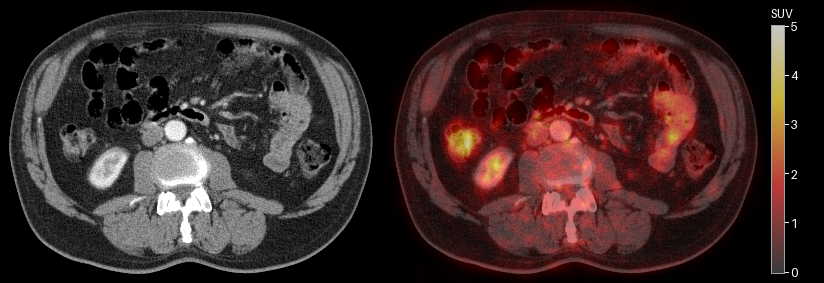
FDG PET/CT, axial view; CT on the left, PET fused with CT on the right.
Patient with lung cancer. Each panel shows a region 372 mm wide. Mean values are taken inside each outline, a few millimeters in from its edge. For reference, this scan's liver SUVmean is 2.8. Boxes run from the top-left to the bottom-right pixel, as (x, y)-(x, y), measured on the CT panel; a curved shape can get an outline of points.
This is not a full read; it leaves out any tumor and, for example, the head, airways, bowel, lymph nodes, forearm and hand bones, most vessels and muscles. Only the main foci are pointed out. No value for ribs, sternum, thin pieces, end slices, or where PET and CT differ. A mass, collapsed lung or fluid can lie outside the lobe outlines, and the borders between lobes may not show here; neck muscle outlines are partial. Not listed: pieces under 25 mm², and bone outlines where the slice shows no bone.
Abdomen.
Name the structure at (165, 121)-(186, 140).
Aorta, SUVmean 1.8, below the liver.
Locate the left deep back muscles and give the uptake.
At (194, 201)-(261, 251); SUVmean 0.7.
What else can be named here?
Right kidney: (90, 148)-(127, 187); SUVmean 2.4, similar to the liver
Inferior vena cava: (142, 127)-(162, 144); SUVmean 1.9, below the liver
Vertebrae (parts of two levels): outline (194, 152) (206, 161) (206, 174) (199, 183) (209, 196) (210, 211) (203, 209) (196, 195) (191, 195) (199, 184) (162, 183) (195, 175) and (157, 192)-(173, 214) and outline (193, 196) (201, 209) (193, 209) (187, 213) (186, 220) (190, 227) (190, 240) (185, 241) (180, 231) (183, 221) (182, 208) (187, 206) (188, 199) and (167, 198)-(178, 211) and (130, 198)-(141, 204); SUVmean 1.5
Right psoas: (134, 152)-(152, 192); SUVmean 0.7
Left psoas: (210, 152)-(233, 187); SUVmean 1.1
Right deep back muscles: (106, 207)-(176, 251); SUVmean 0.7